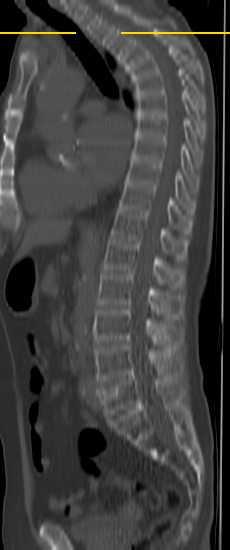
The yellow line on this side view shows where the following axial slice lies.
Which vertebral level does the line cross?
The slice is at T2.
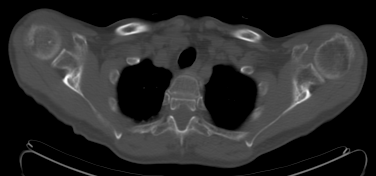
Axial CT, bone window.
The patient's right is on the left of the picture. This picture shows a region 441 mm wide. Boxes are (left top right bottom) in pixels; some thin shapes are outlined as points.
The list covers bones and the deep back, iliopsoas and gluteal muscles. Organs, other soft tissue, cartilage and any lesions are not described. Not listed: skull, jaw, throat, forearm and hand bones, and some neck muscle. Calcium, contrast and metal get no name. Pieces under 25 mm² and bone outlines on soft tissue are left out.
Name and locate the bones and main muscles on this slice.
On this slice:
T2: (169 75 199 97)
Part of T3: (170 98 195 110)
Part of T4: outline 169,116 173,117 180,131 195,117 209,135 191,132 183,136 181,143 180,137 173,130 154,135 152,132 155,127 164,123
Left rib 1: (240 66 251 74)
Left rib 2: (258 83 266 95)
Left rib 3: (251 108 261 119) and (197 96 204 109)
Left rib 4: outline 202,119 218,129 246,133 237,139 228,138 214,132 211,133 202,124
Right rib 1: (127 58 138 64)
Right rib 2: (110 71 118 84)
Right rib 3: (110 98 116 111) and (165 92 169 102)
Right rib 4: (130 117 164 132)
Left clavicle: (234 30 260 42)
Right clavicle: (115 23 146 35)
Left humerus: (314 35 353 78)
Right humerus: (26 26 60 59)
Left scapula: outline 301,45 307,47 302,59 305,62 312,62 324,79 316,81 309,86 312,94 308,99 287,111 262,130 255,137 251,145 247,145 246,140 250,140 257,132 272,122 289,104 291,98 290,77 294,67 292,53 294,47
Right scapula: outline 75,34 82,36 87,44 83,92 92,105 121,132 118,138 98,121 89,103 62,82 65,70 52,64 53,58 61,49 70,50 73,47
Left paraspinal muscles: (187 134 208 149)
Right paraspinal muscles: (155 132 177 149)